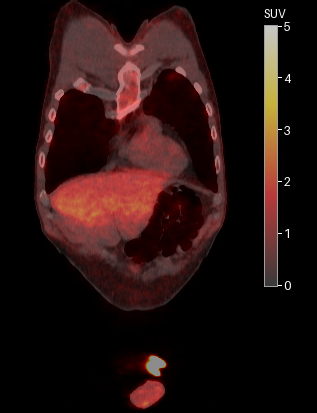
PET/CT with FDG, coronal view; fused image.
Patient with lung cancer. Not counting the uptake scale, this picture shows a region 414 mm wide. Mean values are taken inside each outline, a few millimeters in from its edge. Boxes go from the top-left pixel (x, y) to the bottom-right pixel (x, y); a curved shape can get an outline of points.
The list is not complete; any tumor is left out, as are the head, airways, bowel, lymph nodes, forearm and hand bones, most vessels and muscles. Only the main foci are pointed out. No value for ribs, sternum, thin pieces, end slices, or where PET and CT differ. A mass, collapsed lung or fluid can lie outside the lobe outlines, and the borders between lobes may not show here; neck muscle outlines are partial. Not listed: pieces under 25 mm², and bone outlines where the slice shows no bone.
The plane lies in the front part of the trunk.
Liver, (51, 172) to (172, 247), SUVmean about 1.7. Right lower lobe, (46, 163) to (78, 192), SUVmean about 0.2. The right middle lobe is at (47, 107) to (111, 171), SUVmean about 0.3. The left upper lobe is at (145, 70) to (216, 191), SUVmean about 0.3. Right upper lobe (60, 91) to (101, 115): SUVmean about 0.4. Myocardium at (174, 146) to (188, 168). Right ventricle (126, 121) to (180, 175): SUVmean about 0.8. Sternum: (115, 46) to (142, 120). Right ribs at (73, 79) to (88, 92) and (55, 91) to (62, 99) and (49, 109) to (55, 120) and (45, 132) to (51, 141) and (38, 153) to (44, 166) and (40, 190) to (44, 196). Left ribs at (175, 69) to (184, 76) and (194, 84) to (200, 94) and (206, 104) to (211, 115) and (211, 127) to (215, 140) and (214, 156) to (219, 173).
There is also increased uptake at (147, 357) to (165, 375) (peak over SUV 5, where the scale ends), outside the named organs.